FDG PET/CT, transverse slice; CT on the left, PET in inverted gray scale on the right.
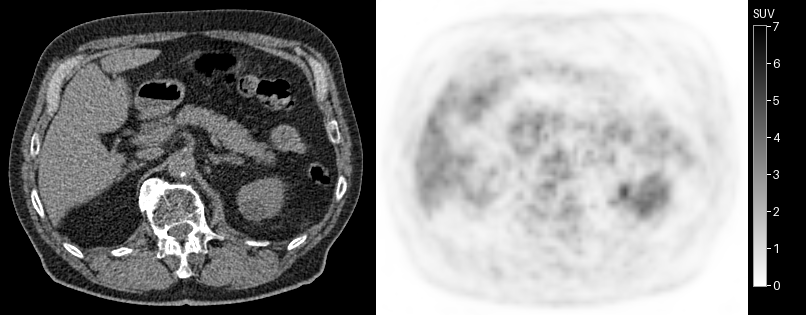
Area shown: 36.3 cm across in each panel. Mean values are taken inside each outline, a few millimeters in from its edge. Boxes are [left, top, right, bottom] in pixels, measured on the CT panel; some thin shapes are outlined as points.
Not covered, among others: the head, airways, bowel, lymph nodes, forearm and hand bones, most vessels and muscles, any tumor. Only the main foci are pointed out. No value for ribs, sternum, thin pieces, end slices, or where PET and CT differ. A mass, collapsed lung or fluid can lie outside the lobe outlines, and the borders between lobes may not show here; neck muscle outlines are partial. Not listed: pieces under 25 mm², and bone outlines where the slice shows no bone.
Abdomen.
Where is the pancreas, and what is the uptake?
Outline 185,105 201,106 238,122 254,142 265,143 275,158 271,162 257,161 244,152 232,152 202,125 193,122 172,124; SUVmean 1.6.
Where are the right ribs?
At [31, 133, 37, 153] and [31, 190, 42, 216] and [63, 243, 82, 256] and [111, 248, 130, 255].
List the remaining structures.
Vertebrae (parts of two levels): [144, 183, 222, 256] and [186, 240, 196, 253] and [169, 242, 179, 255] and [177, 254, 191, 276]; SUVmean 1.7
Left psoas: [215, 202, 221, 221]
Inferior vena cava: [137, 145, 162, 159]; SUVmean 2.3
Left kidney: [237, 177, 284, 219]; SUVmean 3.0
Stomach: [134, 79, 184, 115] and [205, 53, 239, 65]; SUVmean 0.6
Left deep back muscles: [195, 242, 275, 284]; SUVmean 0.7
Right psoas: [142, 223, 147, 232]
Left adrenal gland: [208, 153, 239, 164]
Liver: [38, 48, 159, 224]; SUVmean 2.0
Right deep back muscles: [94, 253, 173, 287]; SUVmean 0.8
Aorta: [166, 151, 194, 175]; SUVmean 2.4
Left ribs: [329, 128, 339, 141] and [337, 176, 345, 198] and [288, 236, 305, 249] and [246, 242, 268, 246]
Right adrenal gland: [119, 160, 145, 179]
Portal and splenic vein: [132, 125, 174, 144] and [208, 131, 219, 145]; SUVmean 2.2
Increased uptake in or close to the left kidney lies at [245, 188, 250, 196]; peak SUV 4.8 in this picture.